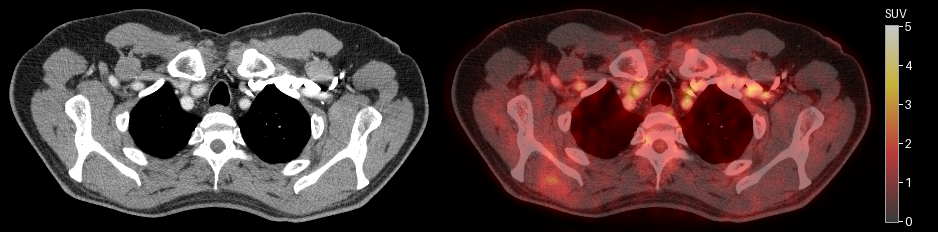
PET/CT with FDG, axial view; left: CT; right: fused PET/CT.
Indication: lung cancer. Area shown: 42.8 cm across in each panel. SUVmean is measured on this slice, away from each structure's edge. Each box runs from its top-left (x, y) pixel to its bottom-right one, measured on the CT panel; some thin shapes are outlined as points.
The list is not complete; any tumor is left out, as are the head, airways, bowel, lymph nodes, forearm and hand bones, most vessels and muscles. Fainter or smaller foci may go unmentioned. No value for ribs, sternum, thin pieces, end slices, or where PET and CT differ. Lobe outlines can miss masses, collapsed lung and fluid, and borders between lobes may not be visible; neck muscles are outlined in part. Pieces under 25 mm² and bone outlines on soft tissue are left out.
Lower neck and top of the chest.
Left upper lobe (238, 86) to (310, 162): SUVmean 0.8. Right upper lobe (131, 85) to (199, 156): SUVmean 0.8. The left deep back muscles are at (221, 160) to (251, 186), SUVmean 0.9. Right deep back muscles, (178, 159) to (211, 184), SUVmean 1.0. Left clavicle, (238, 50) to (275, 76), SUVmean 1.5. Right clavicle, (166, 50) to (205, 79), SUVmean 1.3. The left scapula is at outline (366, 107) (373, 107) (381, 117) (379, 124) (366, 137) (362, 169) (367, 183) (357, 187) (355, 165) (349, 158) (343, 158) (329, 166) (314, 182) (296, 191) (296, 184) (302, 178) (319, 169) (347, 145) (356, 116), SUVmean 1.0. The right scapula is at outline (76, 95) (84, 96) (89, 103) (94, 139) (137, 180) (122, 174) (97, 152) (91, 152) (85, 158) (79, 181) (71, 176) (70, 170) (77, 159) (76, 126) (65, 108) (68, 100), SUVmean 1.0. Vertebrae (parts of two levels) at (200, 113) to (234, 127) and outline (208, 133) (231, 133) (234, 147) (244, 151) (248, 158) (229, 156) (220, 165) (215, 179) (209, 160) (192, 153) (205, 141). Right ribs: (138, 80) to (162, 96) and (117, 113) to (128, 130) and (190, 128) to (201, 143) and (124, 148) to (147, 164). Left ribs: (275, 77) to (299, 98) and (311, 116) to (322, 138) and (234, 129) to (243, 144) and (283, 160) to (307, 175).